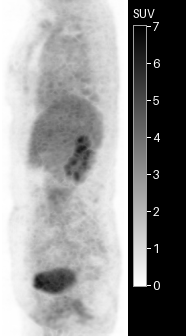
MIP of an FDG PET scan, seen from the left side, from the shoulders to the upper thighs; darker means more uptake.
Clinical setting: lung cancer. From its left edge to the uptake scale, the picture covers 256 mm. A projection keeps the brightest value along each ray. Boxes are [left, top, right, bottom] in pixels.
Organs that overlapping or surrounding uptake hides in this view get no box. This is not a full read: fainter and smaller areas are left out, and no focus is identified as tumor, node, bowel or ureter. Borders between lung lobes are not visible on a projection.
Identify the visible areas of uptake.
From top to bottom:
Heart: [31, 68, 76, 117]; peak SUV 3.7 in this picture
Liver: [26, 93, 102, 185]; projected value about SUV 3.4
Urinary bladder: [33, 269, 75, 296]; peak SUV 6.5 in this picture
Kidney region: [59, 133, 95, 188]; peak SUV 6.3 in this picture